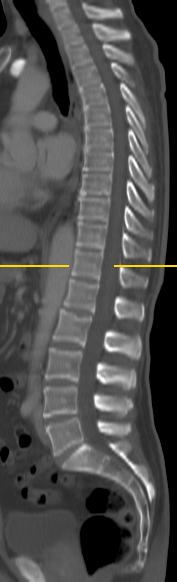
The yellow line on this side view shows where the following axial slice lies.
The line runs through the body of T12.
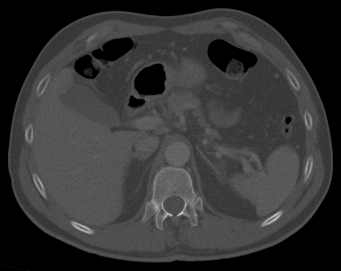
Axial CT, bone window.
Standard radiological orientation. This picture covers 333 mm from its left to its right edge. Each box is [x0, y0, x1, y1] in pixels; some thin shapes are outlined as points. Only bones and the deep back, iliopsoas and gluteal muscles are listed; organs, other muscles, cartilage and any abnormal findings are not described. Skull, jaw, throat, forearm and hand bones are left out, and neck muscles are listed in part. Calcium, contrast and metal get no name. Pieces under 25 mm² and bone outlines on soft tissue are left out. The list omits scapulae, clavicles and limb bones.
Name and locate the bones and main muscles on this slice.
[{"structure": "T12 vertebra", "location": "[151, 167, 196, 230]"}, {"structure": "left 8th rib", "location": "[287, 71, 299, 90]"}, {"structure": "left 9th rib", "location": "[305, 112, 312, 130]"}, {"structure": "left 10th rib", "location": "[304, 158, 312, 182]"}, {"structure": "left 11th rib", "location": "[260, 212, 281, 227]"}, {"structure": "left 12th rib", "location": "[195, 197, 201, 209]"}, {"structure": "right 8th rib", "location": "[37, 76, 49, 96]"}, {"structure": "right 9th rib", "location": "[25, 125, 32, 143]"}, {"structure": "right 10th rib", "location": "[33, 174, 45, 197]"}, {"structure": "right 11th rib", "location": "[71, 221, 93, 233]"}, {"structure": "right 12th rib", "location": "[143, 203, 155, 220]"}, {"structure": "left deep back muscles", "location": "[182, 221, 250, 247]"}, {"structure": "right deep back muscles", "location": "[107, 226, 172, 248]"}]